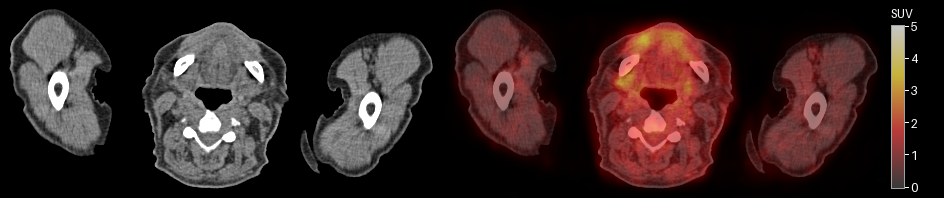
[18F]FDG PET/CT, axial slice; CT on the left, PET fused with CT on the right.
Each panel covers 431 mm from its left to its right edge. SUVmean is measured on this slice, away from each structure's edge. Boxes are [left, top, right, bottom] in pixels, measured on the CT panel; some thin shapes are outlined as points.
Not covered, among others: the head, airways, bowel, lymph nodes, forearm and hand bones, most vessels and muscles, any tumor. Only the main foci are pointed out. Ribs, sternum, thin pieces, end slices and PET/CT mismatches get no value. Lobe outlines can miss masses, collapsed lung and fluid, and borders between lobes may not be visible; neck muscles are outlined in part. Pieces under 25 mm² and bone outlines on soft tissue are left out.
Level of the middle cervical spine.
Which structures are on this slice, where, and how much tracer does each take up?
On this slice:
- Left humerus: [359, 93, 380, 129]; mean SUV 0.7
- Right humerus: [48, 72, 68, 110]; mean SUV 0.7
- Cervical vertebrae (parts of two levels): [199, 111, 220, 130] and [231, 118, 240, 125] and [184, 127, 220, 151] and [224, 132, 234, 139] and [225, 137, 234, 140]